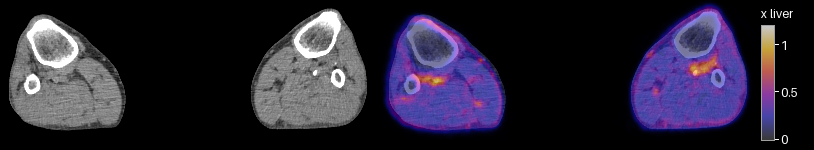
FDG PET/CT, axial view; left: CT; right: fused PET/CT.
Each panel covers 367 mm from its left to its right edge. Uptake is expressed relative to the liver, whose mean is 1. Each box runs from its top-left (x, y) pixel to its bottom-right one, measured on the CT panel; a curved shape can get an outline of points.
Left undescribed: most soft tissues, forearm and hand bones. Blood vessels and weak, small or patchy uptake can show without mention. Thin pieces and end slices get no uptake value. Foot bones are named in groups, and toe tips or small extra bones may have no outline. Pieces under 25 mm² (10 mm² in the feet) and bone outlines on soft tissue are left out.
The slice passes through the lower legs.
The left fibula is at (331, 69) to (344, 87). Right fibula (24, 74) to (39, 94): mean uptake 0.2 times the liver's. The left tibia is at (294, 11) to (340, 58), mean uptake 0.1 times the liver's. Right tibia, (26, 19) to (78, 68), mean uptake 0.1 times the liver's.